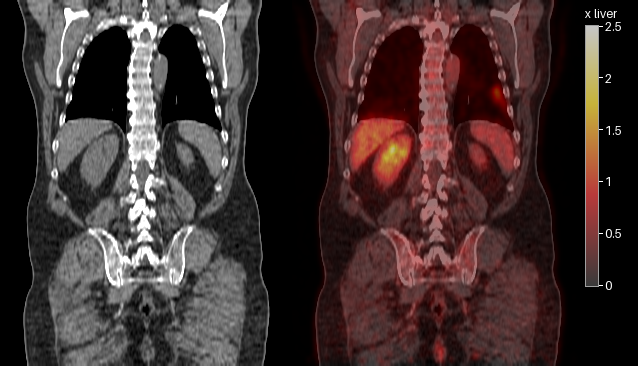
18F-FDG PET/CT, coronal slice; left: CT; right: fused PET/CT.
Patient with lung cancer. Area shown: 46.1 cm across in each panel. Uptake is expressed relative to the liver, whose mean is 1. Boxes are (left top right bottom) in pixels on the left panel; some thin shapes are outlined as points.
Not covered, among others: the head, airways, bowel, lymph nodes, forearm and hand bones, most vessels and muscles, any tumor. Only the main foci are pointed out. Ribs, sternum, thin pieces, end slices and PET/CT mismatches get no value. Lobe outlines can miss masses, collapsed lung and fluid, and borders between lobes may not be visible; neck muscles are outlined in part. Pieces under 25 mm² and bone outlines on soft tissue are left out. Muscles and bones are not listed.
The plane lies in the back part of the trunk.
Left kidney at (176 144 193 165). Right kidney (80 135 118 184): mean uptake 1.3 times the liver's. Liver, (57 119 111 171), here 1.1 times the whole liver's mean. Left lower lobe (159 47 220 127): mean uptake 0.3 times the liver's. Right lower lobe (67 53 129 130): mean uptake 0.3 times the liver's. The left upper lobe is at (160 25 203 71), mean uptake 0.2 times the liver's. Right upper lobe, (82 28 129 62), mean uptake 0.3 times the liver's. Spleen, (178 122 221 177), mean uptake 0.7 times the liver's. Aorta (154 53 167 90): mean uptake 0.6 times the liver's.
Increased uptake in or close to the right kidney lies at (99 147 102 152); peak uptake 2.1 times the liver's mean.